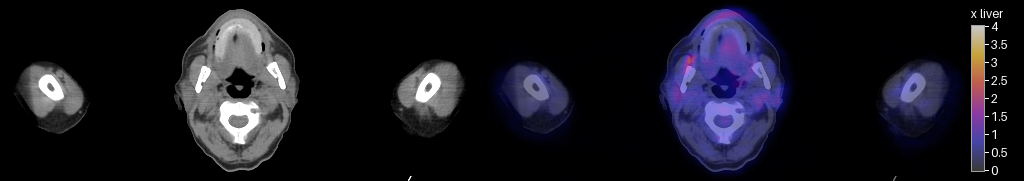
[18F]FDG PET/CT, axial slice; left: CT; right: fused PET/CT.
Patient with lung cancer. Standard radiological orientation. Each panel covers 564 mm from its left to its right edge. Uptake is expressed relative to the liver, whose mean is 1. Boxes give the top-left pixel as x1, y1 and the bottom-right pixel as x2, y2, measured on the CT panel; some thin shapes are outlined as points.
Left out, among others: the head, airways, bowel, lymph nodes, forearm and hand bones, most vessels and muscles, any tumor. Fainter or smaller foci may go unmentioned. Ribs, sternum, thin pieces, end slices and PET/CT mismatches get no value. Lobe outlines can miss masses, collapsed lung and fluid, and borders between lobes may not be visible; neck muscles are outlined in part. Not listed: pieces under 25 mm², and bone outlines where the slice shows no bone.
Level of the upper cervical spine.
Anatomy and uptake:
Left humerus: x1=416 y1=74 x2=440 y2=101; mean uptake 0.5 times the liver's
Right humerus: x1=39 y1=75 x2=62 y2=100; mean uptake 0.3 times the liver's
Cervical vertebra: x1=220 y1=102 x2=257 y2=145; mean uptake 1.0 times the liver's
A focus of increased uptake lies at the level of the upper neck, over 4 cm in front of the spine, right of the midline, at x1=200 y1=55 x2=209 y2=72; peak uptake 2.3 times the liver's mean. Focal uptake at the level of the upper neck, over 4 cm in front of the spine, near the midline, at x1=231 y1=12 x2=252 y2=18: peak uptake 1.5 times the liver's mean.